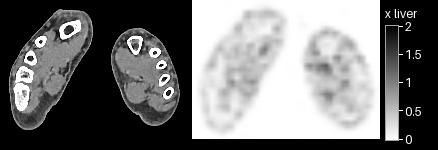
18F-FDG PET/CT, axial slice; left: CT; right: PET, darker meaning more uptake.
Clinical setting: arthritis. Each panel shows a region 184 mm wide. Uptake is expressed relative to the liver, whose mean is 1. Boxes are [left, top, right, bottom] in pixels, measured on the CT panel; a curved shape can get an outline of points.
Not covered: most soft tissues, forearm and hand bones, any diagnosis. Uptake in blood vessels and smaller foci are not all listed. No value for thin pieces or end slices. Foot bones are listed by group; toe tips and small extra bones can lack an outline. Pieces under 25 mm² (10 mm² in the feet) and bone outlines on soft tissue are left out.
The slice passes through the ankles or feet.
The left metatarsal bones are at [158, 72, 174, 99] and [127, 35, 143, 56] and [149, 47, 166, 69], mean uptake 0.2 times the liver's. Right metatarsal bones, outline 40,35 45,35 46,40 36,52 36,65 32,67 32,80 28,86 28,103 21,111 15,103 13,80 24,55 33,48 33,41 and [58, 20, 80, 39], mean uptake 0.2 times the liver's.